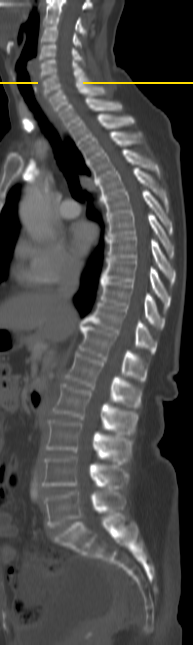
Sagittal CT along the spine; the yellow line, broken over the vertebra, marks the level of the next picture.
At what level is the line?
The slice is at C6.
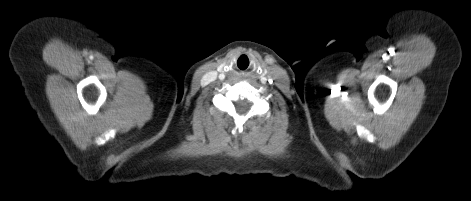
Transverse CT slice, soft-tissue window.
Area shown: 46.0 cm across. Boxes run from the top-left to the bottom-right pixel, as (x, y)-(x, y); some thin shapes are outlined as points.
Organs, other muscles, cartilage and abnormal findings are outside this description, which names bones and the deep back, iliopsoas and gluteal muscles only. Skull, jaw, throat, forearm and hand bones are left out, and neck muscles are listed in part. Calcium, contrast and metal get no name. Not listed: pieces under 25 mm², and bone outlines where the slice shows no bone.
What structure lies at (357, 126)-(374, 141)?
Left scapula.
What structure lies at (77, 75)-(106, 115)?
Right humerus.
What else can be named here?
Left deep back muscles (part): (246, 128)-(262, 142)
C6 vertebra: outline (241, 82) (255, 89) (264, 89) (254, 95) (258, 100) (270, 97) (265, 100) (267, 111) (252, 114) (240, 126) (242, 130) (237, 128) (232, 133) (234, 117) (214, 103) (231, 103) (235, 114) (240, 117) (247, 114) (255, 104) (251, 99) (229, 97) (226, 94) (228, 88) (218, 90)
Right deep back muscles (part): (208, 122)-(227, 144)
Part of C7: (214, 94)-(230, 104)
Right scapula: (97, 130)-(114, 143)
Left humerus: (368, 75)-(396, 115)